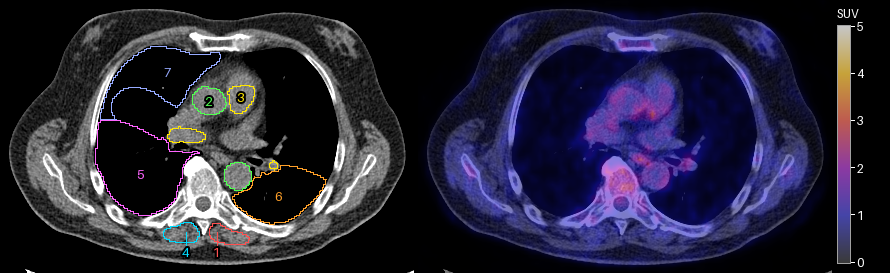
18F-FDG PET/CT, axial slice; CT on the left, PET fused with CT on the right.
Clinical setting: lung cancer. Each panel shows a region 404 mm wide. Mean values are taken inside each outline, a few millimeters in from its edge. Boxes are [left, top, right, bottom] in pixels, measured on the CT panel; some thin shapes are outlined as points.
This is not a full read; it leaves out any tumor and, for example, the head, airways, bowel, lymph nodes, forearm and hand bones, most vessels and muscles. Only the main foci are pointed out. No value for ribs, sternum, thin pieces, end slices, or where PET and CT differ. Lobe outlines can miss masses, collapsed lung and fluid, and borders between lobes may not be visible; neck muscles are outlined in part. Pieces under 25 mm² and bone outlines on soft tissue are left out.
Chest.
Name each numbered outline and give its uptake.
1: left deep back muscles, SUVmean 0.7
2: aorta, SUVmean 1.4
3: pulmonary artery, SUVmean 1.4
4: right deep back muscles, SUVmean 0.8
5: right lower lobe, SUVmean 0.5
6: left lower lobe, SUVmean 0.5
7: right upper lobe, SUVmean 0.4
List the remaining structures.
Right middle lobe: [112, 88, 176, 138]; SUVmean 0.4
Left upper lobe: [246, 48, 337, 178]; SUVmean 0.4
Right ventricular outflow tract at its junction with the pulmonary artery: [227, 71, 253, 87]
Left scapula: outline 369,155 375,157 374,164 357,179 347,199 336,208 326,212 330,206 342,200 346,189 359,174
Right scapula: outline 46,154 60,170 65,191 73,199 90,206 93,212 84,209 65,194 59,179 50,174 43,162
Sternum: [197, 34, 240, 50]
Vertebrae (parts of two levels): [169, 163, 237, 228] and [197, 220, 208, 233]; SUVmean 1.9
Right ribs: outline 112,74 97,117 96,139 94,145 90,145 90,128 98,95 107,77 and [92, 171, 103, 195] and outline 180,191 183,192 185,200 167,222 161,226 143,224 147,217 166,210 176,200 and [107, 205, 128, 224]
Left ribs: [306, 55, 336, 102] and [334, 143, 343, 171] and [314, 186, 331, 215] and outline 225,192 235,207 248,217 266,225 293,227 282,236 244,229 222,203